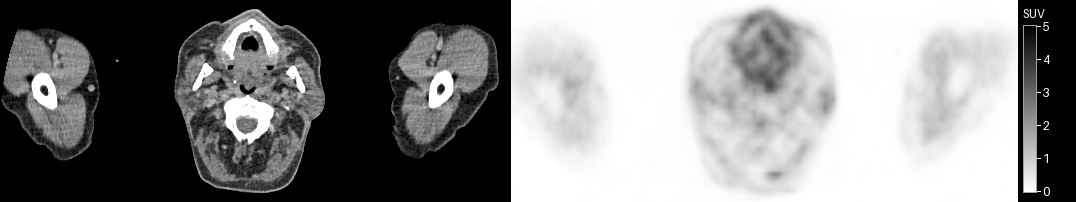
18F-FDG PET/CT, transverse slice; CT on the left, PET in inverted gray scale on the right.
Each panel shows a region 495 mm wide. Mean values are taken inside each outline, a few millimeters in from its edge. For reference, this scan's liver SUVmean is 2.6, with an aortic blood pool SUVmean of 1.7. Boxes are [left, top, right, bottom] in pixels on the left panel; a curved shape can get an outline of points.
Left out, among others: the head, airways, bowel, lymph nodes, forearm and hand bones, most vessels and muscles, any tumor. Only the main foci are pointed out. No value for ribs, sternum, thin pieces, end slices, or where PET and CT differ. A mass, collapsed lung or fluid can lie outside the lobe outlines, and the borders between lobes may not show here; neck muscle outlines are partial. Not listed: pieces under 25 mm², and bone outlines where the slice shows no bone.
Level of the upper cervical spine.
The left humerus is at [429, 70, 452, 107], SUVmean about 0.5. Right humerus, [32, 72, 56, 109], SUVmean about 0.5. The cervical vertebra is at [224, 98, 272, 143], SUVmean about 1.0.